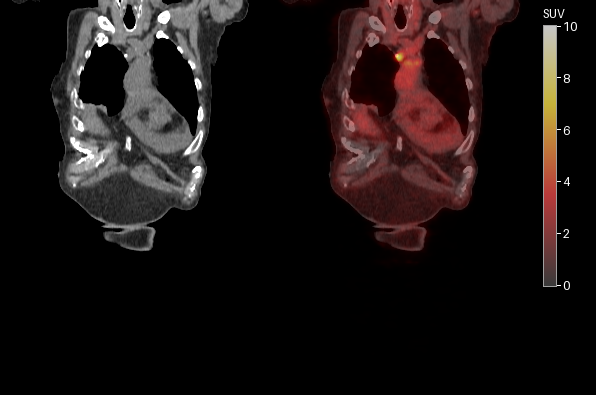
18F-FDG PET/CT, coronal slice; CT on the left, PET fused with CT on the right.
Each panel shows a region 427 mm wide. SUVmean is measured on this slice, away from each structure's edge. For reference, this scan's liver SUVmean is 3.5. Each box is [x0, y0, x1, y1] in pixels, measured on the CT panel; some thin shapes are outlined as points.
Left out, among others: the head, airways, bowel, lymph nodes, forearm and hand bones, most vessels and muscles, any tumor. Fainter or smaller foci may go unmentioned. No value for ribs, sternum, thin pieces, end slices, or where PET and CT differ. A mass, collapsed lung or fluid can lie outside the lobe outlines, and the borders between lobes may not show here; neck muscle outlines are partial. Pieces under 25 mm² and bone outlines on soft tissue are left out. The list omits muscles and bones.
The plane lies in the front part of the trunk.
Liver: [84, 112, 101, 131]. The middle lobe of the right lung is at outline 82,98 99,98 100,100 119,104 121,108 116,113 108,115 105,104 84,101. The upper lobe of the left lung is at [153, 39, 196, 132], mean SUV 0.5, well below the liver. Upper lobe of the right lung, [79, 46, 127, 106], mean SUV 0.5, well below the liver. The left lobe of the thyroid is at [130, 18, 141, 34]. Right lobe of the thyroid at [115, 14, 130, 34]. The right ventricle is at [145, 107, 171, 131], mean SUV 2.3, below the liver. The aorta is at [124, 56, 149, 92], mean SUV 3.4, similar to the liver.
A focus of increased uptake lies in the chest, near the midline, next to the upper lobe of the right lung, at [124, 53, 131, 60]; SUV up to 8.2 here.